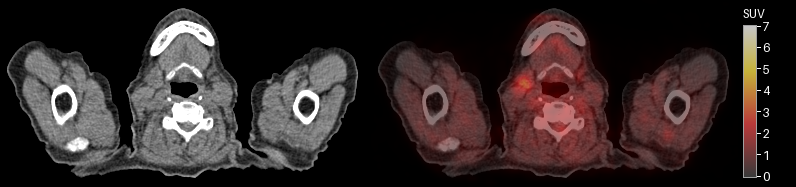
PET/CT with FDG, axial view; CT on the left, PET fused with CT on the right.
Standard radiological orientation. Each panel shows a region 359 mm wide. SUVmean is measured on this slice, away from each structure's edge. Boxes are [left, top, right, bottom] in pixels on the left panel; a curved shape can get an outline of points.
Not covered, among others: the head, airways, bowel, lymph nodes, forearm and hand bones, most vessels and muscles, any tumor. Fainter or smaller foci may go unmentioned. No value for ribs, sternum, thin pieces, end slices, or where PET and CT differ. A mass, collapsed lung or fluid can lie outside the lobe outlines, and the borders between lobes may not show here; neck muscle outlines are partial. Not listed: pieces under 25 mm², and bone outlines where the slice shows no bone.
Level of the middle cervical spine.
Anatomy and uptake:
Left paraspinal muscles (part): [197, 143, 204, 149]
Left humerus: [293, 89, 318, 123]; mean SUV 0.4
Right humerus: [52, 84, 76, 123]; mean SUV 0.4
Right scapula: [68, 139, 85, 149]
Cervical vertebrae (parts of two levels): [176, 101, 198, 114] and outline 174,104 183,115 189,115 201,107 201,119 212,118 212,126 209,129 197,129 189,140 175,128 165,128 163,118 174,117
A focus of increased uptake lies at the level of the middle of the neck, right of the midline, in front of the spine, at [147, 78, 158, 89]; SUV up to 3.4 here.